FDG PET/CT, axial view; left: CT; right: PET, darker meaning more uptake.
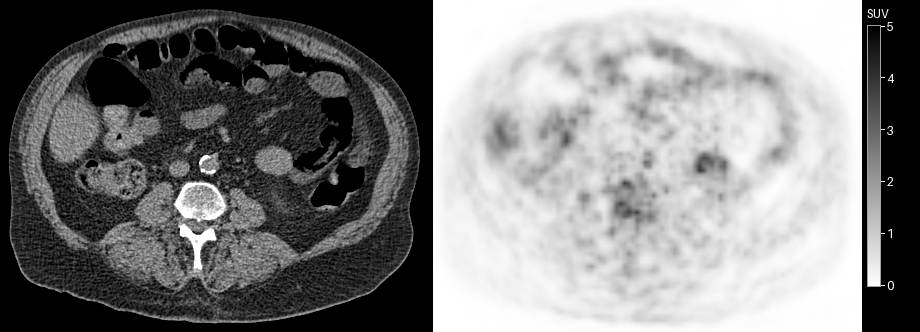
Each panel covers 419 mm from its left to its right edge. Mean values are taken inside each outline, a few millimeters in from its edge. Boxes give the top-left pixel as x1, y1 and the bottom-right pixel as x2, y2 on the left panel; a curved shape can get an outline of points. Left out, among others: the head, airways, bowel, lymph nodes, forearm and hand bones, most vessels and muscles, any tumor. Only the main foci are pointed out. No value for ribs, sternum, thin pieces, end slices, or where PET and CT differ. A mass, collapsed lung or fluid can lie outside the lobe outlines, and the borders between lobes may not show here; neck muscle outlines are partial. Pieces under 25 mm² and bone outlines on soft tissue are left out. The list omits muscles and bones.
The slice passes through the abdomen.
Liver x1=49 y1=95 x2=99 y2=162: SUVmean 1.8. The aorta is at x1=199 y1=155 x2=218 y2=173, SUVmean 1.6. Inferior vena cava, x1=169 y1=160 x2=188 y2=176, SUVmean 1.1.